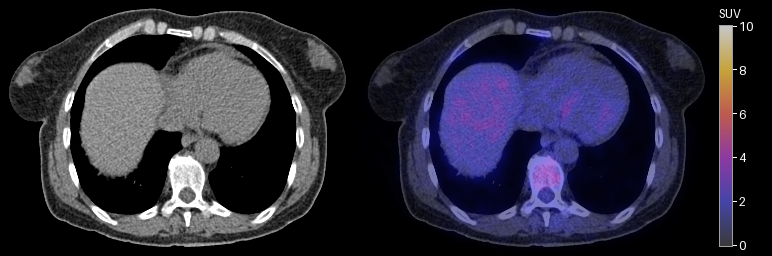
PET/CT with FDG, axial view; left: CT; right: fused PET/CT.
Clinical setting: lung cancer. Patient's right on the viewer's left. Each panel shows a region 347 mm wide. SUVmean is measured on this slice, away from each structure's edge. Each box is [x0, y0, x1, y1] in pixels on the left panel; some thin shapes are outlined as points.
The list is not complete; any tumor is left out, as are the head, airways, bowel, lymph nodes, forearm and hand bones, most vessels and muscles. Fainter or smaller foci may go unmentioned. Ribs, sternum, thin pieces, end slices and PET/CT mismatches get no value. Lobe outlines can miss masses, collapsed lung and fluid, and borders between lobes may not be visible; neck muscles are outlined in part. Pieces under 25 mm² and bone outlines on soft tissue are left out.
Lower chest and upper abdomen.
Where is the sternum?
At [167, 29, 191, 36].
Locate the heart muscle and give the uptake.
Outline 243,66 253,67 264,75 272,100 264,123 253,136 242,142 226,142 220,132 239,134 259,116 263,103 263,86 259,78 250,73 234,77 224,93 208,107 205,117 202,104 229,71; mean SUV 1.8, below the liver.
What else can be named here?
Lower lobe of the left lung: [209, 112, 295, 213]; mean SUV 0.4, well below the liver
Left ribs: [251, 44, 284, 71] and [293, 97, 301, 113] and [296, 129, 302, 148] and [288, 164, 295, 187] and [209, 201, 228, 216] and [251, 208, 273, 222]
Left paraspinal muscles: [191, 212, 241, 233]; mean SUV 1.4
Upper lobe of the left lung: outline 240,46 248,47 275,67 287,89 293,113 271,111 273,98 268,80 256,61
Liver: [82, 64, 161, 173]; mean SUV 2.5
Right ventricle: [174, 52, 244, 106]; mean SUV 1.6, below the liver
Middle lobe of the right lung: outline 140,35 173,35 181,40 161,68 141,60 122,60 106,65 91,77 87,85 80,86 97,58 122,41; mean SUV 0.4, well below the liver
Right paraspinal muscles: [137, 212, 182, 231]; mean SUV 1.1
Right atrium: [166, 84, 196, 120]; mean SUV 1.7, below the liver
Vertebrae (parts of two levels): [163, 157, 210, 214] and [183, 212, 190, 225]; mean SUV 3.1
Aorta: [196, 138, 219, 163]; mean SUV 1.6, below the liver
Left ventricle: [206, 74, 262, 134]; mean SUV 1.9, below the liver
Lower lobe of the right lung: outline 83,86 79,140 88,162 100,174 125,177 139,166 146,146 156,132 179,134 181,146 168,160 161,191 153,205 145,210 136,213 103,210 83,190 71,151 72,103 79,87; mean SUV 0.6, well below the liver
IVC: [159, 111, 184, 131]
Left atrium: [203, 118, 216, 130]
Right ribs: [91, 40, 111, 60] and [65, 94, 73, 111] and [63, 129, 70, 148] and [69, 164, 78, 187] and [140, 206, 159, 218] and [92, 208, 116, 223]